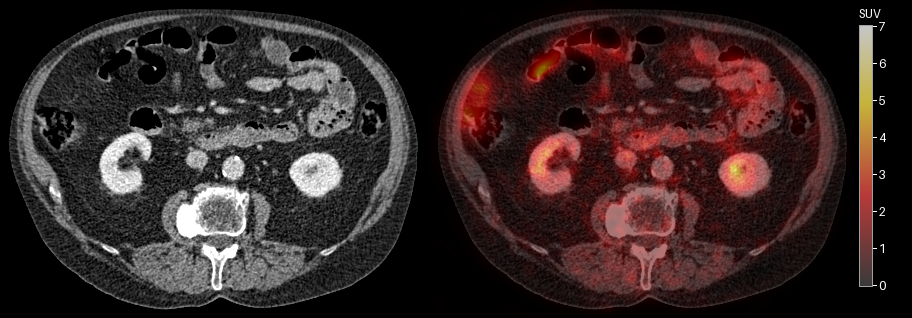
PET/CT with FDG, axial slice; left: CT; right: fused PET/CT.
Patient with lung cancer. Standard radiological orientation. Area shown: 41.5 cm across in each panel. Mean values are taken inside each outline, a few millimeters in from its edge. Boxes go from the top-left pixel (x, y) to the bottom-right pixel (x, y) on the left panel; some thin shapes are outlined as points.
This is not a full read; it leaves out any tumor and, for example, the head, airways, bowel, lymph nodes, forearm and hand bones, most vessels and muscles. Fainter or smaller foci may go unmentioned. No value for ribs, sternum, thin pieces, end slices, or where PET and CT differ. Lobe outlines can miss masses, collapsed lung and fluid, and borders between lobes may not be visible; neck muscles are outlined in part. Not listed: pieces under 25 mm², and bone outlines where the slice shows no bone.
Abdomen.
Left kidney (289, 153) to (340, 196): SUVmean 2.5. The right kidney is at (99, 133) to (151, 193), SUVmean 2.5. The pancreas is at (184, 119) to (203, 129). Aorta, (223, 156) to (243, 179), SUVmean 1.3. Inferior vena cava (186, 150) to (208, 167): SUVmean 2.2. Left deep back muscles (226, 250) to (297, 289): SUVmean 0.8. Right deep back muscles (138, 250) to (209, 290): SUVmean 1.0. Left psoas, (255, 194) to (268, 235), SUVmean 1.0. Right psoas: (163, 196) to (178, 236). The vertebra is at (187, 187) to (248, 235) and outline (233, 245) (237, 247) (234, 256) (223, 262) (220, 271) (222, 286) (215, 289) (212, 286) (212, 261) (204, 253) (204, 247) (214, 248) (218, 254), SUVmean 1.1. The right ribs are at (50, 187) to (60, 199) and (101, 244) to (117, 252). Left rib: (321, 245) to (335, 253).
Increased uptake in or close to the left kidney lies at (301, 164) to (310, 174); peak SUV 5.9 in this picture.
There is increased uptake outside the named organs at (108, 65) to (117, 75) (peak SUV 4.7 in this picture).